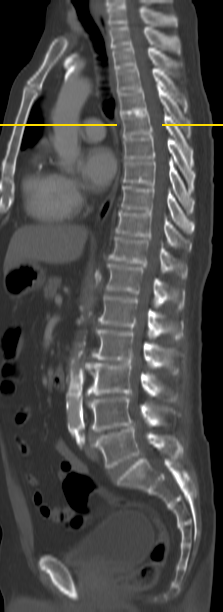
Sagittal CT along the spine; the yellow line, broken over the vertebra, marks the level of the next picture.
Level: T6.
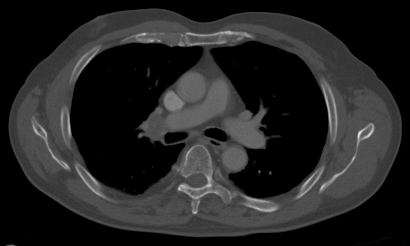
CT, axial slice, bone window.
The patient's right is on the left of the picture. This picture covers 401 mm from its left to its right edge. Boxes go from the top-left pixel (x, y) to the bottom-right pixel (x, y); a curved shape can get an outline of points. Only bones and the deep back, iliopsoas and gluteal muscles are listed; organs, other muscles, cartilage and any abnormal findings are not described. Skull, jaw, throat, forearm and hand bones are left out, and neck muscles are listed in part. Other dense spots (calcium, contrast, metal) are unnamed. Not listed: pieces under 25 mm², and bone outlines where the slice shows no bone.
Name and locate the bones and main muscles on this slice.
[{"structure": "part of T5", "location": "(191, 199) to (200, 213)"}, {"structure": "T6", "location": "(177, 145) to (230, 203)"}, {"structure": "left rib 4", "location": "(321, 79) to (337, 143)"}, {"structure": "left rib 5", "location": "(294, 167) to (323, 198)"}, {"structure": "left rib 6", "location": "(242, 194) to (276, 210)"}, {"structure": "right rib 3", "location": "(122, 33) to (149, 43)"}, {"structure": "right rib 4", "location": "(70, 47) to (99, 83)"}, {"structure": "right rib 5", "location": "(60, 107) to (70, 147)"}, {"structure": "right rib 6", "location": "outline (76, 164) (83, 167) (95, 179) (101, 193) (109, 200) (97, 195) (82, 180) (77, 172)"}, {"structure": "sternum", "location": "(184, 32) to (222, 44)"}, {"structure": "left scapula", "location": "outline (369, 123) (373, 125) (373, 131) (359, 143) (353, 161) (321, 190) (325, 181) (348, 164) (355, 152) (358, 131)"}, {"structure": "right scapula", "location": "outline (32, 118) (44, 129) (49, 147) (68, 166) (67, 168) (52, 157) (45, 142) (35, 133) (32, 127)"}, {"structure": "left paraspinal muscles", "location": "(202, 197) to (238, 218)"}, {"structure": "right paraspinal muscles", "location": "(157, 194) to (189, 216)"}]